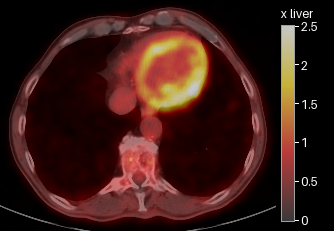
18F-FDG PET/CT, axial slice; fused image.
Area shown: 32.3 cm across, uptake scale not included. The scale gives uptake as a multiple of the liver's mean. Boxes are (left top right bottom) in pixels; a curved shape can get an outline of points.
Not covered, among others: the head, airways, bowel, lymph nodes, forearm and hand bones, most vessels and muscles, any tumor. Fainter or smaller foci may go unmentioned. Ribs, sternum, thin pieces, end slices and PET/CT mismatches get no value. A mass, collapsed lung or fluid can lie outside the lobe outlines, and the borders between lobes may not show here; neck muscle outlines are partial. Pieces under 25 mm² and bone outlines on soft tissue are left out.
Chest.
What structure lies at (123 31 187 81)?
Right ventricle, about 1.3 x liver.
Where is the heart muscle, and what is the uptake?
Outline 188,37 199,41 207,54 208,71 202,87 192,98 179,105 152,103 140,91 140,80 170,47; about 1.0 x liver.
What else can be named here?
Upper lobe of the left lung: (200 39 243 97); about 0.2 x liver
Left ribs: (241 75 253 96) and (252 114 258 131) and (244 150 253 171) and (159 179 177 193) and (204 190 228 204)
Left paraspinal muscles: (146 193 191 210); about 0.4 x liver
Left ventricle: (159 45 202 96); about 1.2 x liver
Vertebrae (parts of two levels): (115 139 163 193) and (136 193 145 210); about 0.9 x liver
Right paraspinal muscles: (91 193 137 212); about 0.4 x liver
Lower lobe of the right lung: (26 70 139 200); about 0.2 x liver
Middle lobe of the right lung: outline 112,35 117,35 118,39 104,55 102,68 75,71 58,80 38,97 30,98 51,62 64,48 83,39; about 0.2 x liver
Lower lobe of the left lung: (159 88 252 194); about 0.2 x liver
Aorta: (140 116 162 138); about 0.7 x liver
Right ribs: (26 77 36 95) and (19 116 25 134) and (26 152 33 171) and (99 178 119 193) and (50 194 74 209)
IVC: (109 88 135 114); about 0.8 x liver